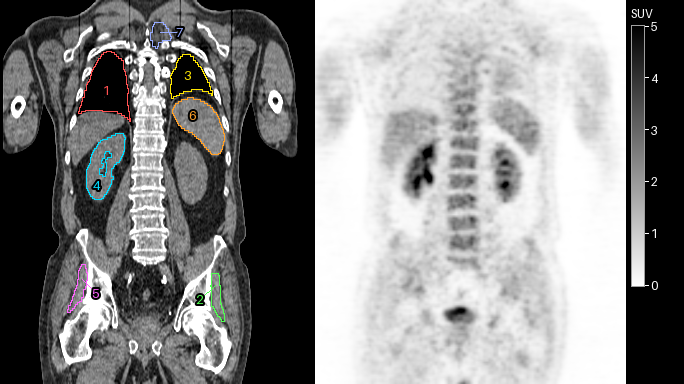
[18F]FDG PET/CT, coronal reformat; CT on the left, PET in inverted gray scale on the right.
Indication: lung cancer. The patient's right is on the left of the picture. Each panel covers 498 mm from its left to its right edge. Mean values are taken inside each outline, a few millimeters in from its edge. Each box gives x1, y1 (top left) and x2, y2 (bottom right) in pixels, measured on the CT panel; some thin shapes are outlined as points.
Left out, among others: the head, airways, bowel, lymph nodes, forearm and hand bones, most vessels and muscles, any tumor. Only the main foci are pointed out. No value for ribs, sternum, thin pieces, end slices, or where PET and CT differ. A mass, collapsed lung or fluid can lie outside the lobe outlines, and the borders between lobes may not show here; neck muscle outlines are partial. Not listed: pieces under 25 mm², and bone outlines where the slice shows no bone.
The plane lies in the back part of the trunk.
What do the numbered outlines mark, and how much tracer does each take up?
1: right lower lobe, SUVmean about 0.6, well below the liver
2: left gluteus minimus, SUVmean about 1.0
3: left lower lobe, SUVmean about 1.2, below the liver
4: right kidney, SUVmean about 2.6, above the liver
5: right gluteus minimus, SUVmean about 0.9
6: spleen, SUVmean about 1.9, similar to the liver
7: left deep back muscles, SUVmean about 0.8
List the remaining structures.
Left kidney: x1=174 y1=142 x2=207 y2=203; SUVmean about 2.4, above the liver
Liver: x1=68 y1=112 x2=123 y2=164; SUVmean about 1.8
Left iliac vein: x1=159 y1=262 x2=173 y2=284
Right deep back muscles: x1=123 y1=22 x2=143 y2=46; SUVmean about 0.8
Left gluteus medius: x1=220 y1=249 x2=236 y2=321; SUVmean about 0.9
Right gluteus medius: x1=51 y1=242 x2=79 y2=321; SUVmean about 0.8
Left iliopsoas: outline 164,163 173,182 187,230 188,248 186,256 191,257 199,247 207,247 212,253 207,263 202,266 191,280 185,280 169,243 170,229 167,222 168,206 166,199 167,187 164,181; SUVmean about 0.8
Right iliopsoas: x1=88 y1=165 x2=130 y2=274; SUVmean about 0.8
Left ilium and acetabulum: outline 215,234 221,236 224,246 220,256 215,258 210,268 210,291 207,296 210,310 207,312 192,310 185,316 180,317 179,329 176,331 174,322 185,287 189,281 211,263; SUVmean about 1.1
Left pubic bone: x1=152 y1=341 x2=160 y2=355
Right ilium and acetabulum: outline 81,229 86,229 87,232 89,256 97,264 98,268 107,273 110,279 111,297 116,309 116,327 112,327 112,317 109,317 103,308 94,304 86,306 82,301 86,297 88,266 82,247 76,239; SUVmean about 1.2
Right pubic bone: x1=129 y1=339 x2=136 y2=353
Sacrum: x1=133 y1=255 x2=163 y2=265; SUVmean about 1.9
Left femur: x1=183 y1=307 x2=230 y2=374; SUVmean about 0.6
Right femur: x1=59 y1=302 x2=109 y2=364; SUVmean about 0.7
Left humerus: x1=268 y1=90 x2=281 y2=113; SUVmean about 0.7
Right humerus: x1=11 y1=96 x2=24 y2=119; SUVmean about 1.2
Left scapula: outline 197,24 206,26 219,45 226,45 228,47 226,55 221,55 214,39 208,36 208,32 203,27 197,27
Right scapula: outline 89,26 91,26 91,31 88,31 81,37 78,46 72,52 72,59 70,61 65,61 64,52 67,49 72,49 76,46 80,34; SUVmean about 1.3
Vertebrae (parts of 14 levels): x1=145 y1=30 x2=147 y2=35 and x1=144 y1=39 x2=149 y2=48 and x1=128 y1=41 x2=135 y2=51 and x1=161 y1=41 x2=168 y2=48 and x1=137 y1=49 x2=156 y2=57 and x1=133 y1=58 x2=144 y2=66 and x1=150 y1=58 x2=163 y2=66 and x1=154 y1=67 x2=158 y2=83 and x1=139 y1=69 x2=142 y2=81 and x1=136 y1=86 x2=160 y2=100 and x1=135 y1=103 x2=160 y2=115 and x1=133 y1=118 x2=163 y2=132 and x1=133 y1=135 x2=163 y2=151 and x1=131 y1=154 x2=162 y2=169 and x1=131 y1=172 x2=165 y2=190 and x1=129 y1=193 x2=163 y2=211 and x1=130 y1=214 x2=167 y2=231 and x1=131 y1=234 x2=165 y2=250; SUVmean about 2.4
Right ribs: x1=98 y1=34 x2=107 y2=40 and outline 112,41 125,41 127,48 124,46 123,48 104,48 95,53 87,61 88,54 92,49 102,47 and x1=125 y1=56 x2=132 y2=63 and x1=82 y1=67 x2=90 y2=80 and x1=130 y1=69 x2=136 y2=80 and x1=132 y1=82 x2=137 y2=95 and x1=76 y1=88 x2=81 y2=100 and x1=134 y1=96 x2=136 y2=106 and x1=70 y1=114 x2=75 y2=130 and x1=65 y1=152 x2=69 y2=162
Left ribs: outline 174,41 186,43 194,49 203,52 207,60 206,63 193,51 172,46 and x1=166 y1=54 x2=175 y2=61 and x1=161 y1=66 x2=169 y2=78 and x1=204 y1=67 x2=214 y2=81 and x1=160 y1=82 x2=165 y2=93 and x1=214 y1=90 x2=220 y2=104 and x1=161 y1=99 x2=164 y2=108 and x1=222 y1=116 x2=228 y2=132 and x1=225 y1=152 x2=229 y2=164 and x1=224 y1=187 x2=228 y2=194
Increased uptake in or close to the left kidney lies at x1=185 y1=182 x2=193 y2=188 and x1=186 y1=161 x2=191 y2=164; brightest of these: peak over SUV 5, where the scale ends. Increased uptake in or close to the right kidney lies at x1=97 y1=165 x2=116 y2=188 and x1=106 y1=146 x2=116 y2=160; brightest of these: peak over SUV 5, where the scale ends.
There is also increased uptake at x1=135 y1=307 x2=149 y2=316 (peak over SUV 5, where the scale ends).